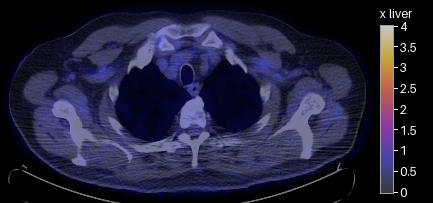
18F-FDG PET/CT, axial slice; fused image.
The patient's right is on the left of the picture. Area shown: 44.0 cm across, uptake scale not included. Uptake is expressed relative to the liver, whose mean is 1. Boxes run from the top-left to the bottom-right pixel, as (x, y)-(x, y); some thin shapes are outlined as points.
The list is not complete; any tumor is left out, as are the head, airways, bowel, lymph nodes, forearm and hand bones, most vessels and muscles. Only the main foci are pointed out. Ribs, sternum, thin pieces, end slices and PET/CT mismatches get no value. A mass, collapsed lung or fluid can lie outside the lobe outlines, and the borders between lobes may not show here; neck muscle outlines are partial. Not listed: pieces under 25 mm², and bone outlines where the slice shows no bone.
Chest.
Left upper lobe (200, 62)-(261, 130): mean uptake 0.2 times the liver's. Right upper lobe (116, 65)-(190, 139): mean uptake 0.2 times the liver's. Left deep back muscles, (200, 144)-(223, 162), mean uptake 0.3 times the liver's. The right deep back muscles are at (165, 146)-(191, 165), mean uptake 0.3 times the liver's. The left clavicle is at (202, 31)-(226, 47), mean uptake 0.4 times the liver's. Right clavicle at (155, 37)-(173, 51). Left scapula outline (312, 92) (321, 95) (324, 107) (307, 119) (314, 143) (311, 154) (303, 157) (303, 142) (299, 133) (293, 128) (279, 131) (298, 108) (302, 97): mean uptake 0.3 times the liver's. Right scapula outline (60, 99) (66, 99) (74, 106) (85, 126) (94, 134) (106, 136) (118, 143) (130, 157) (114, 144) (97, 144) (85, 139) (79, 148) (84, 163) (73, 162) (75, 148) (70, 139) (69, 122) (52, 112) (53, 105): mean uptake 0.4 times the liver's. Sternum at (161, 25)-(182, 39) and (191, 24)-(208, 36). Vertebrae (parts of three levels), (187, 98)-(202, 105) and (180, 104)-(205, 128) and outline (205, 133) (208, 136) (202, 140) (197, 148) (196, 165) (194, 167) (192, 165) (192, 148) (180, 138) (187, 137) (190, 140) (194, 140) and (167, 142)-(178, 151), mean uptake 0.6 times the liver's. Right ribs at (128, 49)-(151, 72) and (110, 87)-(117, 102) and (110, 119)-(121, 134) and (136, 134)-(174, 151). Left ribs at (227, 53)-(246, 72) and (260, 87)-(268, 101) and (257, 116)-(267, 130) and (221, 138)-(241, 144).